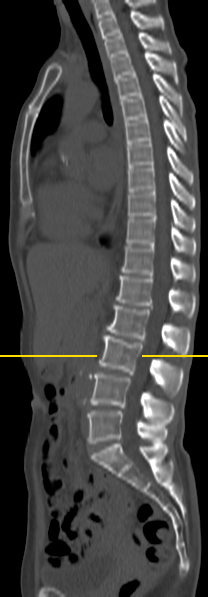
Sagittal CT along the spine; the yellow line, broken over the vertebra, marks the level of the next picture.
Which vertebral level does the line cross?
Level: L3.
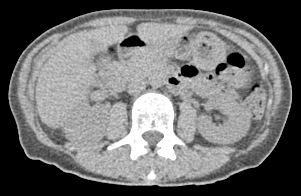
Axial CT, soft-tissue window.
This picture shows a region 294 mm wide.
Body composition at L3:
Skeletal muscle: 94 cm², mean density 36 HU
Subcutaneous fat: 52 cm²
Visceral fat: 27 cm²